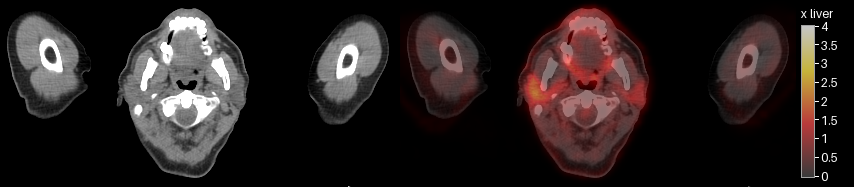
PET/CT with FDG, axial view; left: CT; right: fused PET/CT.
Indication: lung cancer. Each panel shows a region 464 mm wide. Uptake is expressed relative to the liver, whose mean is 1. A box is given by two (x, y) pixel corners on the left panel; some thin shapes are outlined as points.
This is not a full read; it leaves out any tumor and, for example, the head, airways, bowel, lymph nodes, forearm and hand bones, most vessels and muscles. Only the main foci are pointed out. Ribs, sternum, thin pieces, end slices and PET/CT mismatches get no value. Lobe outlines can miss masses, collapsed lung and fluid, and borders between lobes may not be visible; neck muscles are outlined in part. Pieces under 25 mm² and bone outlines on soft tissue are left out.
Level of the upper cervical spine.
Structures:
- Left humerus: (337, 44)-(358, 77)
- Right humerus: (39, 37)-(61, 71)
- Cervical vertebrae (parts of two levels): outline (185, 91) (206, 98) (215, 97) (219, 102) (194, 124) (199, 112) (193, 99) (186, 95) (175, 102) (171, 114) (166, 115) (161, 101) and (181, 98)-(191, 107)
A focus of increased uptake lies at the level of the upper neck, far right of the midline, at (127, 76)-(155, 103); peak uptake 2.1 times the liver's mean. Focal uptake at the level of the upper neck, right of the midline, in front of the spine, at (166, 58)-(181, 78): peak uptake 1.6 times the liver's mean.